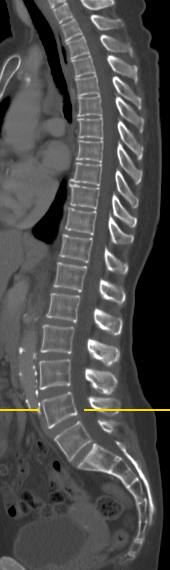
The yellow line on this side view shows where the following axial slice lies.
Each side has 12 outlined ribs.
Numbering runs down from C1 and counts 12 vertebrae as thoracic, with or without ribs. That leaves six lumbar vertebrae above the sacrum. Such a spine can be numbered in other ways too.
Level: L5.
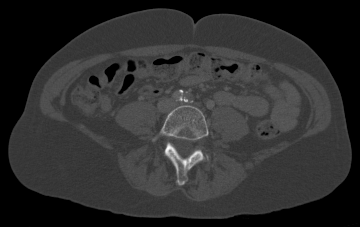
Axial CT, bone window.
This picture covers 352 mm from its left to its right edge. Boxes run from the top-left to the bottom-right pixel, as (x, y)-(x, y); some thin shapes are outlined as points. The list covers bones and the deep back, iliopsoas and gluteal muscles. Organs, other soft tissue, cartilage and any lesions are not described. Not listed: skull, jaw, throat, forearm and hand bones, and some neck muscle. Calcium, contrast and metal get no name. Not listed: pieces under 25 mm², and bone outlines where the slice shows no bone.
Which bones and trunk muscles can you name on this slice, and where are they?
[{"structure": "L5 vertebra", "location": "(160, 106)-(208, 140) and (165, 144)-(204, 185)"}, {"structure": "left deep back muscles", "location": "(189, 160)-(244, 199)"}, {"structure": "right deep back muscles", "location": "(118, 150)-(173, 194)"}, {"structure": "left psoas", "location": "(212, 107)-(245, 140)"}, {"structure": "right psoas", "location": "(117, 101)-(156, 134)"}]